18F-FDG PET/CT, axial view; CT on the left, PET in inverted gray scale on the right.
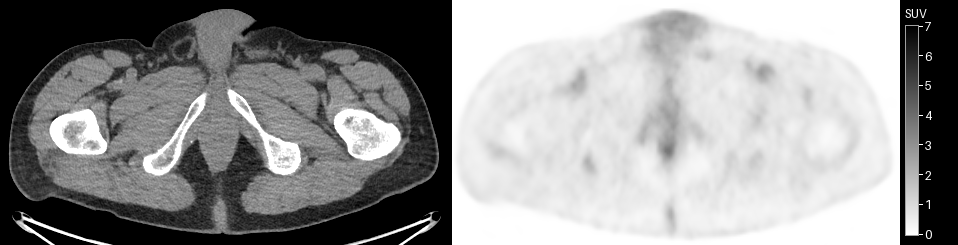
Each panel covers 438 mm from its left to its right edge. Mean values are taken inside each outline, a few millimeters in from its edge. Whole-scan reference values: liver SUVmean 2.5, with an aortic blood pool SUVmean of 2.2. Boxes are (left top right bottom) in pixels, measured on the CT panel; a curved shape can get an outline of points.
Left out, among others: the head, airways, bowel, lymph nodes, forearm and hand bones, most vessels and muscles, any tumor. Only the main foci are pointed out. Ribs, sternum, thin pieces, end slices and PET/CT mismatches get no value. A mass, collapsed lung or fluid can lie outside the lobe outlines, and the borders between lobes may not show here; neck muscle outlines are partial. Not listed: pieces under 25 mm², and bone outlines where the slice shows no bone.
The slice passes through the pelvis.
On this slice:
Left gluteus maximus: (245 160 369 213); SUVmean 0.7
Right gluteus maximus: (48 159 192 208); SUVmean 0.7
Left iliopsoas: (329 77 353 103); SUVmean 0.8
Right iliopsoas: (95 104 102 112)
Left inferior pubic (ischiopubic) ramus and ischium: outline 227,89 245,100 265,133 297,145 300,161 293,172 281,174 271,169 261,139 231,104; SUVmean 0.9
Right inferior pubic (ischiopubic) ramus and ischium: outline 204,94 204,105 186,129 172,166 160,175 147,172 144,158 170,140 191,104; SUVmean 0.8
Left femur: (334 109 399 160); SUVmean 0.5
Right femur: (49 109 106 154); SUVmean 0.5